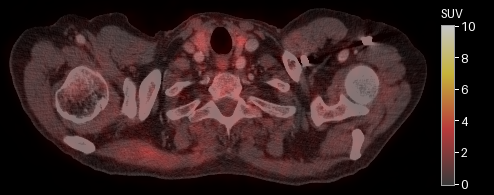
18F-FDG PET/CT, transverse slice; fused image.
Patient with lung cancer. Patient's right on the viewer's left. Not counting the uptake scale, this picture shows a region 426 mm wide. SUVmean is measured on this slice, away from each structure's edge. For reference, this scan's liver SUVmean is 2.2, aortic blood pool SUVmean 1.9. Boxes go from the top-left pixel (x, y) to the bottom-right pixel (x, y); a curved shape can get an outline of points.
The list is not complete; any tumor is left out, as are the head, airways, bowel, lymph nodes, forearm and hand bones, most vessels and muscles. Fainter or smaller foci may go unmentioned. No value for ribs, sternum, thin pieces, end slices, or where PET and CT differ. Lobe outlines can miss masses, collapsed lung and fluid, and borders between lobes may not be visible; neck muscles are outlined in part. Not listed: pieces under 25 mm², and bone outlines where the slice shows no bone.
Level of the thoracic inlet.
Structures:
- Left lobe of the thyroid: (235, 35) to (245, 56)
- Right lobe of the thyroid: (192, 32) to (208, 55)
- Left paraspinal muscles: (234, 120) to (263, 149); mean SUV 1.1
- Right paraspinal muscles: (194, 121) to (223, 149); mean SUV 1.3
- Left clavicle: (288, 66) to (301, 83)
- Right clavicle: (135, 70) to (160, 121); mean SUV 1.1
- Left humerus: (342, 64) to (379, 106); mean SUV 0.5
- Right humerus: (55, 66) to (108, 124); mean SUV 1.0
- Left scapula: (310, 94) to (369, 124) and (350, 129) to (364, 159); mean SUV 1.2
- Right scapula: (104, 80) to (137, 121) and (64, 136) to (94, 153); mean SUV 0.8
- Vertebrae (parts of two levels): (208, 72) to (241, 97) and (190, 99) to (261, 128); mean SUV 1.9
- Right ribs: (166, 82) to (191, 95) and (167, 101) to (199, 118)
- Left ribs: (267, 79) to (287, 91) and (249, 97) to (293, 117)